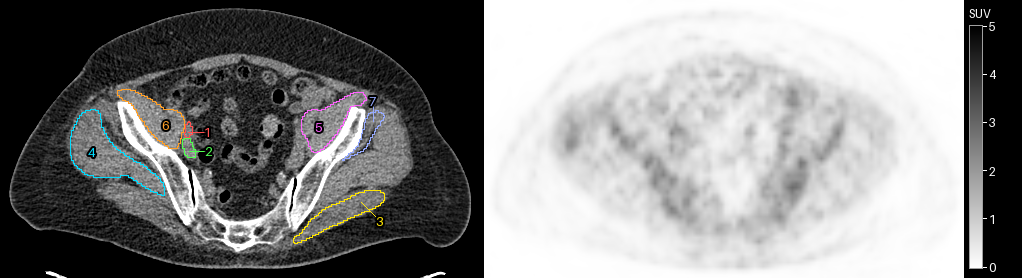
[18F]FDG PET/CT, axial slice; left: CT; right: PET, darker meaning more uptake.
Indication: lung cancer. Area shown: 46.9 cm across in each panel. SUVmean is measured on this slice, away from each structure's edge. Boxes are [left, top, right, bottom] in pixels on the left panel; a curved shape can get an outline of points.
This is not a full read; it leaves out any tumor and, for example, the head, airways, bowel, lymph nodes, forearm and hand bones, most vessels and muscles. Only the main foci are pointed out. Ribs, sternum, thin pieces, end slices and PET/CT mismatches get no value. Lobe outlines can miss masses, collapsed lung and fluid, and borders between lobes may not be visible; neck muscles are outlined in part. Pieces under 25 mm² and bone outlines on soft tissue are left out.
Pelvis.
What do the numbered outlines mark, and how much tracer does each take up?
1: right iliac artery
2: right iliac vein
3: left gluteus maximus, SUVmean about 0.7
4: right gluteus medius, SUVmean about 1.1
5: left iliopsoas, SUVmean about 1.0
6: right iliopsoas, SUVmean about 0.9
7: left gluteus minimus, SUVmean about 0.8
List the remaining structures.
Left iliac artery: [294, 118, 306, 145]
Left iliac vein: [288, 138, 304, 168]; SUVmean about 1.6
Right gluteus maximus: outline 102,182 118,182 158,199 186,224 197,243 187,242 147,218 108,202 97,194 97,186; SUVmean about 0.6
Left gluteus medius: [322, 113, 407, 200]; SUVmean about 0.7
Right gluteus minimus: outline 104,102 115,109 124,134 149,161 117,145 101,111; SUVmean about 0.9
Left ilium: outline 351,107 364,110 357,145 330,167 317,200 300,225 293,229 290,212 296,176 338,135; SUVmean about 1.9
Right ilium: outline 117,102 130,104 149,134 169,147 186,167 192,198 186,223 174,208 156,164 125,134; SUVmean about 1.8
Sacrum: outline 194,176 205,204 229,221 249,221 269,213 291,184 287,210 290,226 282,231 276,242 255,243 239,251 216,238 204,238 190,214 196,204; SUVmean about 1.2